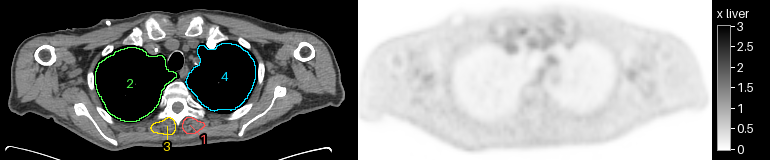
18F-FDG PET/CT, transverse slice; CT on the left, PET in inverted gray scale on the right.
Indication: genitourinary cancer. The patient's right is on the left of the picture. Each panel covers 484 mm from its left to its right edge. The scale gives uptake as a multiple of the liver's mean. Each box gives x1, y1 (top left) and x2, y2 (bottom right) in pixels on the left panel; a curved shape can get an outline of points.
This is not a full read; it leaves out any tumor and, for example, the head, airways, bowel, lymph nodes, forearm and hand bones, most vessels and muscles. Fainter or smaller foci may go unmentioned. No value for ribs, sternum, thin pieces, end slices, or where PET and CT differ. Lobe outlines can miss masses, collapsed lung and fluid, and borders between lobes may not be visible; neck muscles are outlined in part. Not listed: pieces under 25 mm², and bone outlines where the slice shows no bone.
The slice passes through the chest.
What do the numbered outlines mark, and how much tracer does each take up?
1: left deep back muscles, mean uptake 0.5 times the liver's
2: right upper lobe, mean uptake 0.2 times the liver's
3: right deep back muscles, mean uptake 0.5 times the liver's
4: left upper lobe, mean uptake 0.2 times the liver's
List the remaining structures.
Left lower lobe: x1=215 y1=110 x2=229 y2=112
Left clavicle: x1=185 y1=17 x2=203 y2=36; mean uptake 0.7 times the liver's
Right clavicle: x1=146 y1=18 x2=165 y2=39; mean uptake 0.7 times the liver's
Left humerus: x1=294 y1=42 x2=314 y2=61; mean uptake 0.3 times the liver's
Right humerus: x1=34 y1=45 x2=55 y2=64; mean uptake 0.4 times the liver's
Left scapula: outline 277,86 285,88 284,95 277,97 269,109 251,121 240,135 239,133 246,123 269,107
Right scapula: outline 80,102 85,106 98,128 107,137 115,140 115,144 106,139 87,116 76,113 74,106; mean uptake 0.5 times the liver's
Vertebrae (parts of two levels): x1=165 y1=82 x2=187 y2=94 and x1=157 y1=99 x2=201 y2=122; mean uptake 0.5 times the liver's
Right ribs: x1=123 y1=28 x2=141 y2=45 and x1=102 y1=46 x2=113 y2=55 and x1=88 y1=73 x2=93 y2=89 and x1=161 y1=98 x2=165 y2=105 and x1=97 y1=107 x2=112 y2=123
Left ribs: x1=207 y1=27 x2=227 y2=48 and x1=239 y1=38 x2=250 y2=48 and x1=258 y1=64 x2=263 y2=82 and x1=188 y1=97 x2=203 y2=114 and x1=228 y1=104 x2=251 y2=119